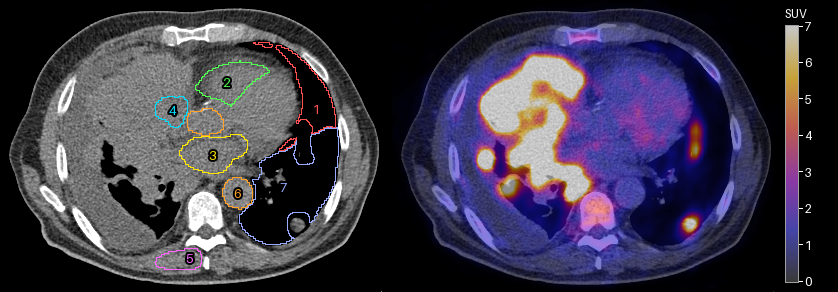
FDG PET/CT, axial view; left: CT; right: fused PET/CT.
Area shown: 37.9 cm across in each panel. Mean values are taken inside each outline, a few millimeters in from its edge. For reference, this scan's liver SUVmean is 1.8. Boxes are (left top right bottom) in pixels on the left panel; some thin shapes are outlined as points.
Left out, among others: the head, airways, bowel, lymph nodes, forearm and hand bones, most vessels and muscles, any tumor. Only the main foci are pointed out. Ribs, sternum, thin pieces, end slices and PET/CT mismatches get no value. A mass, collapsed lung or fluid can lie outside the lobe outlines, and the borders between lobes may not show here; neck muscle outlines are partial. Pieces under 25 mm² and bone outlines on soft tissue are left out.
The slice passes through the chest.
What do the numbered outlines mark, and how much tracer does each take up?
1: left upper lobe, SUVmean about 0.5, well below the liver
2: right ventricle, SUVmean about 1.5, below the liver
3: left atrium, SUVmean about 1.6, similar to the liver
4: right atrium
5: right deep back muscles, SUVmean about 0.8
6: aorta, SUVmean about 1.4, below the liver
7: left lower lobe, SUVmean about 0.7, well below the liver
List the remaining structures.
Myocardium: outline 268,73 281,74 291,80 297,96 297,110 280,143 272,149 256,152 250,142 263,139 278,126 285,110 284,93 280,87 268,86 241,121 230,107 253,82; SUVmean about 1.9, similar to the liver
Left ventricle: (230 87 284 141); SUVmean about 2.0, similar to the liver
Left deep back muscles: (212 247 260 269); SUVmean about 0.9
Right scapula: (41 186 64 211)
Sternum: (175 26 208 43)
Vertebrae (parts of two levels): (188 193 221 230) and (185 236 224 249) and (204 256 207 267); SUVmean about 3.6
Right ribs: (58 79 74 113) and (58 145 66 181) and outline 75,208 80,211 90,227 100,237 101,244 107,252 94,241 91,241 90,237 79,226 73,212
Left ribs: (304 53 328 83) and (338 117 348 149) and (324 182 340 221)
Increased uptake in the chest, right of the midline covers (85 52 205 210) (peak over SUV 7, where the scale ends). Focal uptake in the chest, right of the midline, at (83 144 105 174): peak over SUV 7, where the scale ends. A focus of increased uptake lies in the left lung field, in or next to the left lower lobe, at (288 213 309 237); peak over SUV 7, where the scale ends. Focal uptake in the left lung field, in or next to the left lower lobe, at (295 120 310 161): peak SUV 6.6 in this picture.